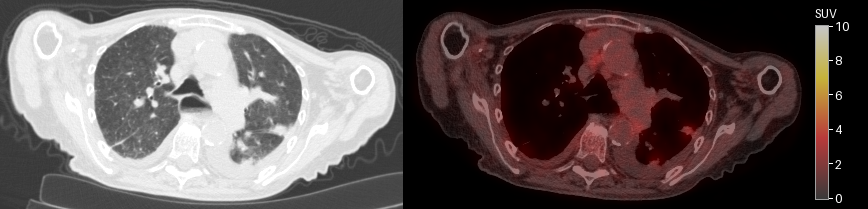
[18F]FDG PET/CT, axial slice (lung window); left: CT; right: fused PET/CT.
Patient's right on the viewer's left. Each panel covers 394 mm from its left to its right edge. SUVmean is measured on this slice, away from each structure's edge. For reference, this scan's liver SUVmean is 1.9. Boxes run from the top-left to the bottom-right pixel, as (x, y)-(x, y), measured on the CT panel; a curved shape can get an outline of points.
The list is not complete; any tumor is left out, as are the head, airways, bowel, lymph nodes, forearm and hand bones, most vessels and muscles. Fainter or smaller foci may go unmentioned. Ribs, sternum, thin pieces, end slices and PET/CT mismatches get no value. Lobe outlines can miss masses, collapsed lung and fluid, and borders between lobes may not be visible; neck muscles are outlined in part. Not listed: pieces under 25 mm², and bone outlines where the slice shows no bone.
The slice passes through the chest.
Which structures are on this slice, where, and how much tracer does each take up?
The left lower lobe is at (246, 132)-(276, 156) and (230, 146)-(241, 162) and (241, 129)-(246, 138). The right lower lobe is at (120, 109)-(180, 158), SUVmean about 0.6, well below the liver. The left upper lobe is at (229, 34)-(302, 133), SUVmean about 0.6, well below the liver. Right upper lobe (95, 26)-(179, 143): SUVmean about 0.5, well below the liver. The aorta is at (195, 41)-(229, 74) and (203, 120)-(228, 143), SUVmean about 1.6, below the liver. Pulmonary artery (213, 80)-(240, 123): SUVmean about 1.5, below the liver. Left deep back muscles, (187, 178)-(214, 190), SUVmean about 0.9. Right deep back muscles (150, 172)-(176, 186): SUVmean about 1.0. The left humerus is at (351, 65)-(374, 94), SUVmean about 0.5. Right humerus (34, 22)-(60, 58): SUVmean about 0.4. The left scapula is at outline (322, 124) (327, 125) (325, 131) (310, 139) (298, 159) (285, 172) (263, 184) (262, 181) (267, 176) (281, 172) (296, 159) (303, 149) (311, 129) (315, 125). Right scapula at outline (67, 95) (78, 100) (88, 142) (96, 159) (105, 168) (111, 170) (109, 173) (92, 156) (80, 120) (67, 105). The sternum is at (178, 15)-(233, 29). Vertebra, (170, 127)-(199, 162) and (166, 166)-(202, 183), SUVmean about 1.9. The right ribs are at (126, 24)-(143, 33) and (96, 46)-(105, 54) and (89, 66)-(94, 73) and (87, 84)-(92, 96) and (89, 109)-(94, 122) and (100, 141)-(112, 160) and (148, 161)-(166, 172). The left ribs are at (267, 38)-(283, 53) and (297, 66)-(305, 76) and (303, 89)-(308, 100) and (298, 110)-(305, 123) and (287, 137)-(296, 153) and (253, 167)-(274, 182).
A focus of increased uptake lies in the chest, near the midline, next to the aorta, at (186, 55)-(191, 65); peak SUV 2.9 in this picture.